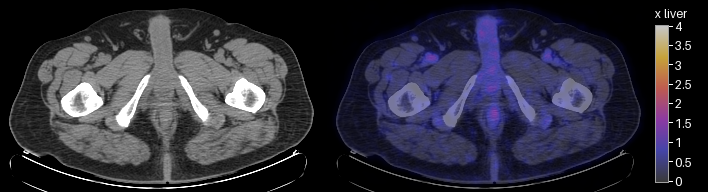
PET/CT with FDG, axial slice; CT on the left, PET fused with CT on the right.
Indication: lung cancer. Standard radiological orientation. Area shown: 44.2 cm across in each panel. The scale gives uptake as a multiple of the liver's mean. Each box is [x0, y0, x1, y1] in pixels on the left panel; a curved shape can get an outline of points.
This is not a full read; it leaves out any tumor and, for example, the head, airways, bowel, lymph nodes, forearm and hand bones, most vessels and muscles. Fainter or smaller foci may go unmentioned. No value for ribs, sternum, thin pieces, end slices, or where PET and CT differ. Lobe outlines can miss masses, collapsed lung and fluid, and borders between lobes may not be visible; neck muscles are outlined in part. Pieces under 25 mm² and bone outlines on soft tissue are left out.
The slice passes through the pelvis.
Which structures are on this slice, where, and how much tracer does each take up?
| Structure | Location | Uptake |
|---|---|---|
| left gluteus maximus | [187, 119, 275, 162] | mean uptake 0.3 times the liver's |
| right gluteus maximus | [56, 124, 147, 162] | mean uptake 0.3 times the liver's |
| left iliopsoas | [230, 71, 239, 80] | - |
| right iliopsoas | [84, 72, 95, 84] | - |
| left inferior pubic (ischiopubic) ramus and ischium | outline 179,76 186,80 194,96 205,108 207,112 205,121 195,111 188,94 180,83 | - |
| right inferior pubic (ischiopubic) ramus and ischium | outline 147,75 149,75 148,81 127,125 120,125 117,121 118,114 | mean uptake 0.4 times the liver's |
| left femur | [226, 79, 265, 112] | mean uptake 0.4 times the liver's |
| right femur | [61, 83, 101, 116] | mean uptake 0.4 times the liver's |